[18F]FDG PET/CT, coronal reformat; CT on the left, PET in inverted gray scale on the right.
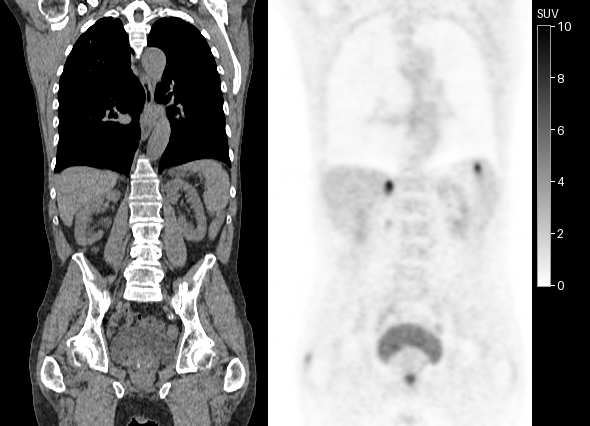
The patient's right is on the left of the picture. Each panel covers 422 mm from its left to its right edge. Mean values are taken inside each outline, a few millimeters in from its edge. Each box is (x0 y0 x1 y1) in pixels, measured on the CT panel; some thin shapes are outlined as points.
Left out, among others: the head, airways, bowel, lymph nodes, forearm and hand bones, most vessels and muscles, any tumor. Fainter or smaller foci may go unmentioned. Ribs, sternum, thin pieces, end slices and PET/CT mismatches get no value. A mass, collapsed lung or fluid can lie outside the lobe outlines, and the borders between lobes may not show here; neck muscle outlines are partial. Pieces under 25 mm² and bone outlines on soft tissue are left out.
The plane lies in the middle of the trunk.
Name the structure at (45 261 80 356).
Right gluteus medius, mean SUV 0.7.
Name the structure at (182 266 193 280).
Left iliacus muscle.
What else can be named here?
Upper lobe of the left lung: (147 17 220 95); mean SUV 0.3
Vertebrae (parts of 10 levels): (126 2 149 12) and outline 117,8 123,11 124,9 132,11 132,20 137,24 143,22 144,11 151,13 154,9 160,8 161,10 157,16 150,18 145,23 145,27 129,27 126,15 121,14 and (129 30 145 42) and (131 43 145 53) and (131 160 155 177) and (129 180 160 198) and (129 203 162 222) and (132 223 162 243) and (130 244 160 264) and (123 265 162 286); mean SUV 1.4
Left femur: (224 358 244 391) and (193 347 214 367); mean SUV 0.4
Left gluteus medius: (203 266 240 354); mean SUV 0.6
Left ribs: (160 9 192 22) and (147 26 149 31) and (201 30 209 38) and (212 47 217 57) and (217 66 223 74) and (220 83 225 91) and (223 103 228 113) and (226 126 229 136) and (229 148 233 160) and (230 186 234 196) and (227 216 230 222)
Right clavicle: (87 0 97 5)
Right paraspinal muscles: (119 0 128 3)
Stomach with its contents: (168 167 183 175)
Aorta: (146 116 169 159) and (142 49 165 83); mean SUV 1.8
Left kidney: (166 178 205 239); mean SUV 1.9
Right femur: (40 357 64 391) and (71 345 90 365); mean SUV 0.5
Left scapula: outline 203,0 225,0 226,23 223,27 229,46 239,64 240,71 236,93 233,93 235,69 232,54 223,32 204,5 and (190 0 197 3); mean SUV 1.0
Spleen: (182 160 228 211); mean SUV 1.6 away from the focus
Left iliac bone and acetabulum: (176 253 214 372); mean SUV 0.9
Right psoas muscle: (105 199 127 267); mean SUV 1.0
Left ischiopubic ramus and ischium: (159 383 169 397); mean SUV 1.0
Sacrum: (123 285 161 301) and (171 285 181 309) and (105 293 109 307); mean SUV 1.3
Left paraspinal muscles: (148 0 156 5)
Lower lobe of the right lung: (54 69 144 175); mean SUV 0.4
Right iliacus muscle: (91 266 102 284)
Bladder: (110 334 168 352); SUV up to 6.1 here
Right gluteus maximus: (58 402 71 417) and (43 330 45 342); mean SUV 0.5
Right kidney: outline 112,190 119,191 117,200 114,202 104,196 97,211 93,211 90,214 86,223 87,231 91,233 102,231 101,237 86,245 77,243 74,237 74,223 76,222 77,212 81,206 93,197 104,195; mean SUV 1.7
Right humerus: (38 0 68 22); mean SUV 0.6
Right iliac bone and acetabulum: (68 251 106 371); mean SUV 0.9
Liver: (56 167 117 226); mean SUV 2.0
Right scapula: (51 15 67 29) and (77 4 86 14); mean SUV 0.9
Right ribs: (105 9 118 16) and (80 21 92 31) and (124 24 127 31) and (65 45 71 55) and (57 66 62 76) and (53 84 58 93) and (53 99 58 110) and (53 116 58 127) and (54 135 58 145) and (51 158 55 168) and (50 188 54 198) and (53 216 57 222)
Left gluteus maximus: (213 396 228 423); mean SUV 0.4
Right gluteus minimus: outline 83,304 85,306 85,318 82,326 78,333 68,340 65,350 55,356 56,349 69,328 74,324; mean SUV 0.6
Left gluteus minimus: outline 202,312 212,329 224,343 225,356 220,354 215,343 202,326; mean SUV 0.9
Lower lobe of the left lung: (155 69 229 172); mean SUV 0.4
Left psoas muscle: (162 199 184 265); mean SUV 0.7
Upper lobe of the right lung: (58 17 130 108); mean SUV 0.4
Right ischiopubic ramus and ischium: (113 381 123 397)
Increased uptake in or close to the bladder lies at (111 325 171 361); SUV up to 6.1 here. On PET there is increased uptake at (116 180 125 192), in or next to the right kidney (SUV up to 8.8 here).
Focal uptake in the spleen, at (205 163 212 174): SUV up to 7.6 here.
Further areas of uptake in the abdomen or pelvis: (137 375 146 384); SUV up to 6.2 here.